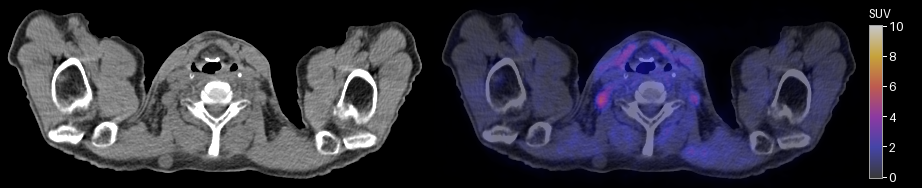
FDG PET/CT, axial slice; CT on the left, PET fused with CT on the right.
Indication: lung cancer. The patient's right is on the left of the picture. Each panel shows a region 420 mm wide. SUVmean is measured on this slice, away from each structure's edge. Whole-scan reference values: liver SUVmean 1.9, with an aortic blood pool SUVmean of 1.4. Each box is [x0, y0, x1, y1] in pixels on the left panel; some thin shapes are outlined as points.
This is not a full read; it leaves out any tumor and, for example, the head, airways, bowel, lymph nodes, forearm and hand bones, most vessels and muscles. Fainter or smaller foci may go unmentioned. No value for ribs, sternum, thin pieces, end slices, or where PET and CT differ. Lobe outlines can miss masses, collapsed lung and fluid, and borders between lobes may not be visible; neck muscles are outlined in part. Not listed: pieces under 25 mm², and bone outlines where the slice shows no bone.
Level of the lower cervical spine.
Left deep back muscles (part), [223, 126, 247, 151], SUVmean 1.6. Right deep back muscles (part), [176, 121, 205, 148], SUVmean 1.6. Left clavicle [316, 131, 338, 152]: SUVmean 0.4. Right clavicle [93, 122, 116, 145]: SUVmean 0.6. The left humerus is at [338, 69, 376, 125], SUVmean 0.3. Right humerus, [51, 57, 92, 115], SUVmean 0.5. Left scapula, [344, 127, 375, 148], SUVmean 0.4. Right scapula [50, 118, 81, 143]: SUVmean 0.5. Cervical vertebrae (parts of two levels): [205, 81, 228, 92] and [202, 92, 213, 102] and [222, 92, 231, 102] and outline 185,98 196,103 201,101 205,111 214,118 219,118 231,104 248,101 219,129 218,154 208,152 214,136 211,126 182,103.
There is a focus of increased uptake in the lower neck, far right of the midline (peak SUV 5.1 in this picture), at [162, 86, 177, 108]. There is a focus of increased uptake in the lower neck, left of the midline, in front of the spine (peak SUV 3.7 in this picture), at [219, 41, 234, 54]. Focal uptake in the lower neck, right of the midline, in front of the spine, at [179, 44, 201, 68]: peak SUV 3.6 in this picture. A focus of increased uptake lies in the lower neck, far left of the midline, at [256, 94, 263, 103]; peak SUV 3.2 in this picture. There is a focus of increased uptake in the lower neck, left of the midline, in front of the spine (peak SUV 2.7 in this picture), at [241, 58, 255, 63].